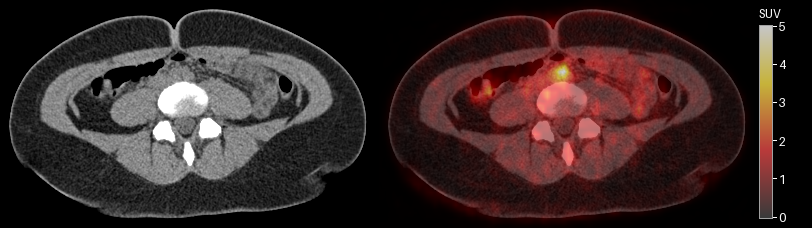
FDG PET/CT, transverse slice; left: CT; right: fused PET/CT.
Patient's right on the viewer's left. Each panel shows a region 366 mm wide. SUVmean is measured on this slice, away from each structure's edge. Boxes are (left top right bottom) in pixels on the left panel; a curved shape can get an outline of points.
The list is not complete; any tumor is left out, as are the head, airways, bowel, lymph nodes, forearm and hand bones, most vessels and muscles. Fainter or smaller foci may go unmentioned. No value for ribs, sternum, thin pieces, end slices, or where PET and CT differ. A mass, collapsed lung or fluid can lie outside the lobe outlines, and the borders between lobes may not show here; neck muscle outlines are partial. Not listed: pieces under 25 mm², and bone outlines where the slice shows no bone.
Abdomen.
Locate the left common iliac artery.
At (184 71 194 79).
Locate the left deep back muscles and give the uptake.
At (198 131 256 178); SUVmean 0.8.
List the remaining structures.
Right psoas: (112 86 156 124); SUVmean 1.1
Vertebrae (parts of two levels): (158 82 206 112) and (201 119 220 133) and (153 122 169 136) and (201 125 216 136) and (157 128 172 139) and (183 143 194 164)
Right deep back muscles: (118 137 183 181); SUVmean 0.8
Left psoas: (206 80 248 116); SUVmean 0.9